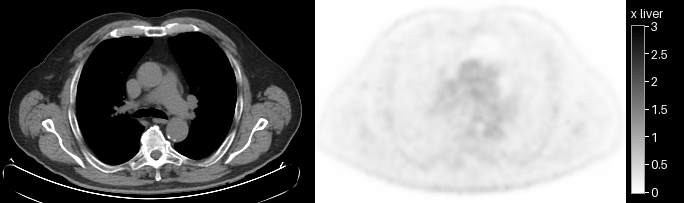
FDG PET/CT, axial slice; CT on the left, PET in inverted gray scale on the right.
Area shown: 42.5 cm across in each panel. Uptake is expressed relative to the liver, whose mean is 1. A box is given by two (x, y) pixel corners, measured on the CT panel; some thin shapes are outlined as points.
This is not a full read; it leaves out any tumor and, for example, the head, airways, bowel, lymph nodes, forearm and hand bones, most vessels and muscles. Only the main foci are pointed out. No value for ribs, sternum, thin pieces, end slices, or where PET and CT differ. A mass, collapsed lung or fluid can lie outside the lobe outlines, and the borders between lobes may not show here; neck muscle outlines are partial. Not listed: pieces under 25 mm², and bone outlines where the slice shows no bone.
Chest.
The left lower lobe is at (175, 135)-(216, 159), mean uptake 0.3 times the liver's. The right lower lobe is at outline (141, 126) (143, 129) (138, 138) (137, 151) (131, 158) (121, 163) (111, 164) (96, 154) (95, 152) (105, 153) (120, 148) (137, 133). Left upper lobe, (169, 33)-(235, 146), mean uptake 0.2 times the liver's. Right upper lobe, (77, 37)-(151, 152), mean uptake 0.2 times the liver's. Aorta (138, 62)-(161, 86) and (166, 118)-(188, 141): mean uptake 0.7 times the liver's. The pulmonary artery is at (147, 74)-(187, 116), mean uptake 0.7 times the liver's. Left deep back muscles (161, 164)-(183, 176): mean uptake 0.3 times the liver's. The right deep back muscles are at (132, 166)-(153, 179), mean uptake 0.3 times the liver's. Left scapula: outline (261, 118) (266, 121) (264, 127) (255, 130) (251, 135) (248, 145) (226, 162) (232, 153) (240, 150) (248, 142) (254, 126). Right scapula at outline (48, 119) (52, 121) (61, 139) (62, 145) (70, 153) (78, 157) (84, 166) (69, 154) (61, 146) (58, 137) (43, 125) (42, 123). The sternum is at (145, 27)-(165, 36). Vertebrae (parts of two levels) at (142, 126)-(166, 145) and outline (142, 140) (146, 146) (162, 146) (165, 153) (180, 161) (180, 164) (171, 162) (155, 166) (144, 164) (133, 169) (133, 164) (145, 155) and (156, 171)-(159, 180). Right ribs at (70, 69)-(80, 101) and (69, 116)-(80, 138) and (138, 150)-(142, 156) and outline (88, 155) (102, 164) (122, 168) (112, 172) (105, 172) (93, 165) (88, 160) (86, 156). Left ribs at (229, 58)-(240, 80) and (234, 100)-(241, 119) and outline (233, 134) (228, 147) (216, 161) (208, 165) (198, 165) (209, 160) (226, 139) and (166, 143)-(184, 160).